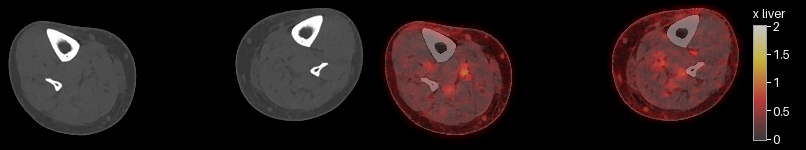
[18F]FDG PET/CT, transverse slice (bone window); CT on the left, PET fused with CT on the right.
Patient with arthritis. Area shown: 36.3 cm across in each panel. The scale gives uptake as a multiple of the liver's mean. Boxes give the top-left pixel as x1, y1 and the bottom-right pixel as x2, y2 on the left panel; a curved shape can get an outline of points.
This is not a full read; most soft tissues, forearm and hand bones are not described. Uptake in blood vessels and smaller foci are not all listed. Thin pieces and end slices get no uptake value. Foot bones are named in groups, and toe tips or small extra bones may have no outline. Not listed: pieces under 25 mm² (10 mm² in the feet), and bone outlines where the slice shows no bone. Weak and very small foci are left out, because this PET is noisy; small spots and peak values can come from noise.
The slice passes through the lower legs.
Left fibula at x1=311 y1=62 x2=327 y2=77. The right fibula is at x1=47 y1=78 x2=61 y2=91. Left tibia, x1=291 y1=13 x2=324 y2=46, mean uptake 0.1 times the liver's. Right tibia x1=47 y1=29 x2=80 y2=63: mean uptake 0.1 times the liver's.